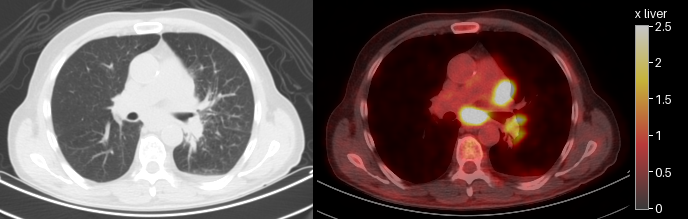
[18F]FDG PET/CT, axial slice (lung window); CT on the left, PET fused with CT on the right.
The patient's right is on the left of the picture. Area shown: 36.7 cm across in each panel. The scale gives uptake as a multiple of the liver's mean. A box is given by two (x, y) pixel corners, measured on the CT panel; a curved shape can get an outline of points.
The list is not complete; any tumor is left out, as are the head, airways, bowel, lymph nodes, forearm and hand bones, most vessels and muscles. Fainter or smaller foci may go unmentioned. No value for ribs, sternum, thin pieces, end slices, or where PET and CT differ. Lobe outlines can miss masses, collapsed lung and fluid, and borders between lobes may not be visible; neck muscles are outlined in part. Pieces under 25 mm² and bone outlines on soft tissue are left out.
Chest.
Outlined structures:
- Lower lobe of the left lung: (173, 125)-(250, 178); about 0.3 x liver
- Lower lobe of the right lung: (56, 116)-(142, 182); about 0.2 x liver
- Upper lobe of the left lung: (161, 32)-(254, 131); about 0.2 x liver
- Upper lobe of the right lung: (51, 33)-(159, 136); about 0.2 x liver
- Aorta: (129, 55)-(157, 82) and (161, 124)-(182, 145); about 0.8 x liver
- Pulmonary artery: (118, 59)-(182, 113); about 0.8 x liver
- Left paraspinal muscles: (156, 181)-(188, 198); about 0.4 x liver
- Right paraspinal muscles: (118, 180)-(148, 198); about 0.3 x liver
- Left scapula: (239, 141)-(278, 175)
- Right scapula: outline (33, 153) (39, 154) (53, 173) (70, 180) (71, 183) (64, 181) (34, 162) (31, 158) (31, 154)
- Sternum: (134, 22)-(162, 33)
- Vertebrae (parts of two levels): (135, 137)-(177, 185) and (150, 187)-(154, 195); about 1.1 x liver
- Right ribs: (51, 57)-(64, 78) and (44, 102)-(49, 117) and (48, 132)-(57, 150) and (63, 165)-(87, 188)
- Left ribs: (237, 53)-(253, 79) and (255, 104)-(260, 122) and (244, 140)-(255, 161) and (200, 176)-(230, 189)
There is a focus of increased uptake in the chest, near the midline, next to the pulmonary artery (peak above the display maximum of 2.5 x liver), at (142, 106)-(174, 125). Focal uptake in the chest, left of the midline, next to the pulmonary artery, at (174, 79)-(199, 106): peak above the display maximum of 2.5 x liver. A focus of increased uptake lies in the left lung field, at (188, 114)-(209, 141); peak above the display maximum of 2.5 x liver.